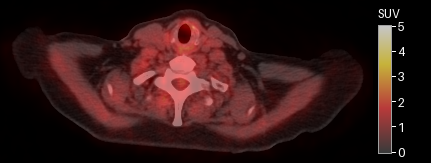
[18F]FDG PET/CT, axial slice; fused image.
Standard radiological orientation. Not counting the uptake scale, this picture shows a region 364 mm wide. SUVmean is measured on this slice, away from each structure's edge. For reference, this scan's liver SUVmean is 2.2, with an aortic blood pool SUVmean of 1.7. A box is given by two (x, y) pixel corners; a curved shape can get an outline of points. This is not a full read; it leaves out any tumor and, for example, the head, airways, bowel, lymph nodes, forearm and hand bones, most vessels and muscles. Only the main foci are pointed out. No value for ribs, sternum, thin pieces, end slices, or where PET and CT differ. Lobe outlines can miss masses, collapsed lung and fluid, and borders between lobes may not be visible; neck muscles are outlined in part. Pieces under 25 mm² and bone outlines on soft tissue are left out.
Level of the thoracic inlet.
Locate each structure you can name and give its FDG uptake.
[{"structure": "right thyroid lobe", "location": "(164, 34)-(169, 47)"}, {"structure": "left deep back muscles", "location": "(185, 98)-(208, 120)", "uptake": "SUVmean 1.1"}, {"structure": "right deep back muscles", "location": "(148, 91)-(173, 117)", "uptake": "SUVmean 1.5"}, {"structure": "vertebrae (parts of three levels)", "location": "(169, 55)-(194, 70) and outline (166, 70) (183, 76) (194, 73) (198, 79) (211, 85) (208, 90) (194, 90) (184, 99) (180, 105) (180, 124) (174, 124) (174, 98) (154, 84) (154, 79) (162, 78) and (206, 98)-(211, 104)", "uptake": "SUVmean 1.3"}, {"structure": "right rib", "location": "(133, 71)-(158, 84)"}, {"structure": "left rib", "location": "(207, 77)-(227, 90)"}]